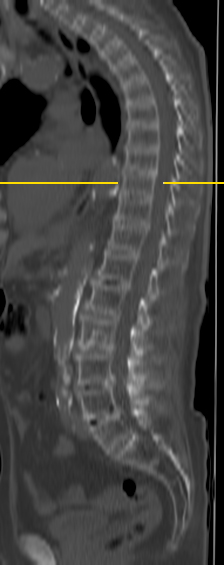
The yellow line on this side view shows where the following axial slice lies.
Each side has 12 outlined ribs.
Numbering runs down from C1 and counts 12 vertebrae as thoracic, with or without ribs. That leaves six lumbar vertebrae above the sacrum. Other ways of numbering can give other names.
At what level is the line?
The slice is at T10.
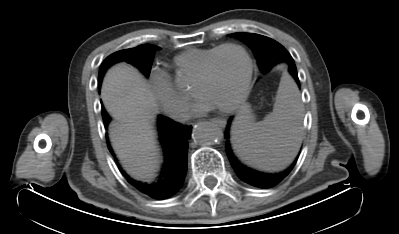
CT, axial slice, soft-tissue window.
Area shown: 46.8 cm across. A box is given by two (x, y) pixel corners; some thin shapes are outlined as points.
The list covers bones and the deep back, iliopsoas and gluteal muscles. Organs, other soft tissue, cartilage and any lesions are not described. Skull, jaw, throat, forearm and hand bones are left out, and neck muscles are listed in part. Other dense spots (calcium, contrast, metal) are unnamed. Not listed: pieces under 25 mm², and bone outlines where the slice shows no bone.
Part of T9: (209, 195)-(216, 213). T10 vertebra: (184, 147)-(240, 205). Left 4th rib at (244, 25)-(270, 34). Left 5th rib at (290, 49)-(299, 61). Left 6th rib: (298, 70)-(304, 81). Left 7th rib: (302, 90)-(309, 102). The left 8th rib is at (304, 113)-(310, 128). Left 9th rib: (294, 148)-(306, 173). Left 10th rib: outline (228, 174) (242, 188) (269, 190) (272, 193) (262, 196) (241, 193) (227, 182). The right 5th rib is at (92, 56)-(101, 67). The right 6th rib is at (89, 77)-(96, 90). Right 7th rib at (94, 100)-(100, 113). Right 8th rib: (98, 122)-(104, 138). The right 9th rib is at (108, 158)-(124, 186). Right 10th rib: outline (191, 178) (195, 186) (177, 204) (166, 206) (149, 205) (151, 202) (176, 198) (188, 187). The sternum is at (174, 32)-(204, 46). Left humerus at (352, 104)-(368, 124). The right humerus is at (34, 133)-(51, 152). Left deep back muscles: (218, 197)-(255, 212). Right deep back muscles at (178, 199)-(209, 214).